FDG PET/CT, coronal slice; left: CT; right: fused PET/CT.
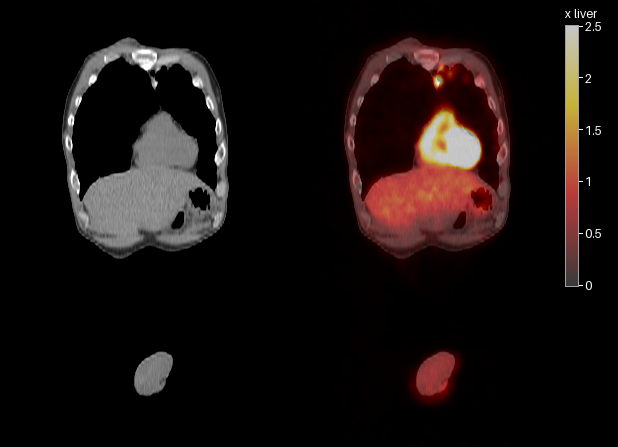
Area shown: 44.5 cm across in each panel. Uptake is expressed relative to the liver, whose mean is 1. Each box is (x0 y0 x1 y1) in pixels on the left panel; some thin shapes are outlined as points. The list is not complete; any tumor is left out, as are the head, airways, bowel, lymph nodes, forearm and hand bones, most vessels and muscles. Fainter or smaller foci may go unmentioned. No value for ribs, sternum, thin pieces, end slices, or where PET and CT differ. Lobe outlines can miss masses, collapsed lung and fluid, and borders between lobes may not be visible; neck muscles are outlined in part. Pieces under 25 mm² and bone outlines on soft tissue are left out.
The plane lies in the front part of the trunk.
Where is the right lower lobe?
Outline 87,172 107,172 107,174 98,174 97,177 94,177 88,184 88,187 85,188 80,199 80,178 86,175.
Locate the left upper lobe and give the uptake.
At (157 66 216 171); mean uptake 0.2 times the liver's.
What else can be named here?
Myocardium: (170 131 199 165); peak above 2.5 times the liver's mean, the top of the scale
Sternum: (132 50 156 68)
Liver: (84 166 202 240); mean uptake on this slice 0.9 times the whole liver's mean
Left lower lobe: (198 172 216 187)
Right middle lobe: (73 109 149 177); mean uptake 0.2 times the liver's
Left ribs: (195 81 201 87) and (206 97 213 108) and (215 119 220 133) and (217 144 224 158)
Right upper lobe: (79 59 157 115); mean uptake 0.2 times the liver's
Stomach: (164 188 213 230); mean uptake 0.7 times the liver's
Right ribs: (89 75 96 83) and (76 97 80 105) and (69 116 73 124) and (66 138 71 149) and (71 172 77 187)
Left ventricle: (177 141 195 162); above 2.5 times the liver's mean, the top of the scale
Right ventricle: (136 113 179 165); mean uptake 2.2 times the liver's
Focal uptake in the left lung field, in or next to the left upper lobe, at (152 75 160 87): peak above 2.5 times the liver's mean, the top of the scale.